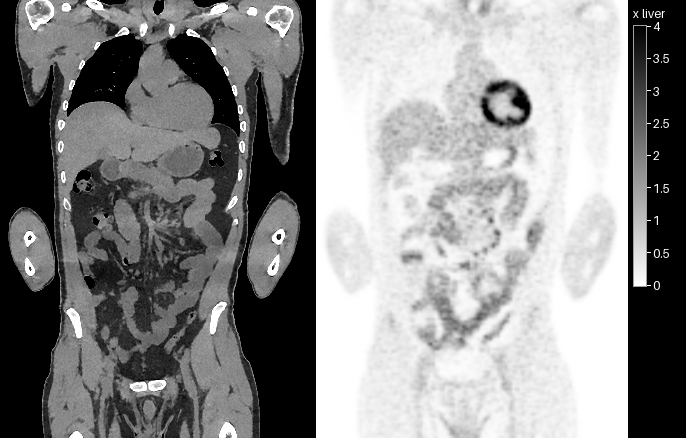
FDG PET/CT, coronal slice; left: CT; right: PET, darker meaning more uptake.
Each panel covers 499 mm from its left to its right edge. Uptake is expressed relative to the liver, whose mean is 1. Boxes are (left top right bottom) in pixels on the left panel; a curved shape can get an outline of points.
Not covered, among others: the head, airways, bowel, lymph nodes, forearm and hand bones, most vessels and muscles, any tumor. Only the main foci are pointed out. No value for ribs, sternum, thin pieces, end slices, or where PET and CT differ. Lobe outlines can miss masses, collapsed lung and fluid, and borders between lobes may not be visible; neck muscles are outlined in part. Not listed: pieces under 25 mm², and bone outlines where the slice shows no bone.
The plane lies in the front part of the trunk.
| Structure | Location | Uptake |
|---|---|---|
| gallbladder | (98 148 109 158) | - |
| liver | (63 100 210 189) | here 1.0 times the whole liver's mean |
| left lower lobe | (221 120 239 133) | - |
| right middle lobe | (67 69 131 112) | mean uptake 0.2 times the liver's |
| left upper lobe | (168 33 237 122) | mean uptake 0.2 times the liver's |
| right upper lobe | (82 33 141 77) | mean uptake 0.2 times the liver's |
| pancreas | (132 165 173 185) | mean uptake 0.9 times the liver's |
| stomach | (158 139 203 175) and (121 161 143 174) | mean uptake 0.7 times the liver's |
| left thyroid lobe | (160 0 173 18) | overlapped by the focus |
| right thyroid lobe | (147 0 154 14) | overlapped by the focus |
| myocardium | outline 176,83 196,83 203,86 207,91 213,103 213,114 203,128 181,128 169,117 162,99 170,101 178,117 188,125 203,123 209,112 207,100 199,89 188,85 172,93 169,88 | above 4 times the liver's mean, the top of the scale |
| right atrium | (124 78 146 112) | mean uptake 0.7 times the liver's |
| left ventricle | (163 86 208 124) | mean uptake 1.7 times the liver's |
| right ventricle | (133 96 178 128) | mean uptake 0.9 times the liver's |
| aorta | (138 44 164 92) | mean uptake 0.7 times the liver's |
| left external iliac or femoral artery | (183 349 189 362) | - |
| left femoral artery | (191 380 194 387) | - |
| right external iliac or femoral artery | (104 355 109 367) | - |
| right femoral artery | (101 377 105 388) | - |
| left external iliac or femoral vein | (180 359 190 387) | mean uptake 0.8 times the liver's |
| right external iliac or femoral vein | (105 363 114 389) | - |
| pulmonary artery | (161 60 178 82) | mean uptake 0.7 times the liver's |
| left gluteus medius | (221 335 234 356) | mean uptake 0.3 times the liver's |
| right gluteus medius | (56 352 62 364) | - |
| left gluteus minimus | (216 318 223 331) | - |
| right gluteus minimus | (70 328 72 334) | - |
| left iliopsoas | (190 318 213 388) | mean uptake 0.4 times the liver's |
| right iliopsoas | (82 334 103 389) | mean uptake 0.3 times the liver's |
| left ilium | (210 300 225 334) | mean uptake 0.7 times the liver's |
| left pubic bone near the pubic tubercle | (147 379 165 391) | mean uptake 0.5 times the liver's |
| right ilium | (66 307 80 337) | mean uptake 0.7 times the liver's |
| right pubic bone near the pubic tubercle | (129 382 146 391) | mean uptake 0.7 times the liver's |
| left clavicle | (211 3 228 13) and (169 25 173 32) | mean uptake 0.1 times the liver's |
| right clavicle | (86 0 101 8) and (141 24 146 34) | - |
| left femur | (219 419 237 437) | mean uptake 0.2 times the liver's |
| right femur | (68 429 83 437) | - |
| left humerus | (266 4 293 39) | mean uptake 0.2 times the liver's |
| right humerus | (25 0 53 30) | mean uptake 0.3 times the liver's |
| left scapula | (247 6 256 13) | - |
| right scapula | (62 1 69 9) | - |
| right ribs | (115 26 128 37) and (94 41 99 48) and (79 60 84 68) and (69 79 74 89) and (63 101 67 109) and (58 120 64 129) and (58 141 62 152) and (61 173 64 182) and (63 199 69 209) | - |
| left ribs | (186 29 198 37) and (211 48 215 54) and (223 66 228 74) and (232 85 236 95) and (237 106 242 113) and (240 121 245 130) and (239 141 243 152) and (238 170 241 180) and (226 196 236 210) and (233 219 236 223) | - |
There is a focus of increased uptake in the left thyroid lobe (peak uptake 1.9 times the liver's mean), at (163 1 172 12). Focal uptake in the right thyroid lobe, at (146 0 150 8): peak uptake 1.6 times the liver's mean.
Further areas of uptake in the abdomen or pelvis: (158 312 170 321), (145 325 159 332), (127 315 140 323), (124 309 134 313), (166 304 172 309) and (93 255 103 257); brightest of these: peak uptake 2.7 times the liver's mean.